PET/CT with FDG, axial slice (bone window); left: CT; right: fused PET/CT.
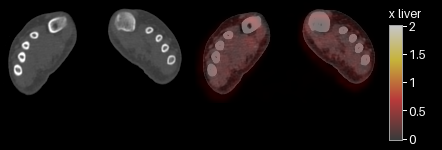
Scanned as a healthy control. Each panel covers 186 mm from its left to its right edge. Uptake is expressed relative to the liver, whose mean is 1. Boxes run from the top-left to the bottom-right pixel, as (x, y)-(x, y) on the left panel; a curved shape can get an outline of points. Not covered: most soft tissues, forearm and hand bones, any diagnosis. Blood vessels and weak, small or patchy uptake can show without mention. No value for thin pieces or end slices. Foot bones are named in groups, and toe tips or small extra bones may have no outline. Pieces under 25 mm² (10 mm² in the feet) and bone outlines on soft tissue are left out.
Ankle or foot level.
Left metatarsal bones, (115, 12)-(135, 33) and (154, 34)-(175, 65) and (144, 26)-(153, 34), mean uptake 0.1 times the liver's. The right metatarsal bones are at outline (33, 31) (37, 31) (39, 34) (30, 42) (22, 64) (22, 72) (16, 76) (13, 69) (21, 45) and (47, 15)-(66, 33), mean uptake 0.2 times the liver's.